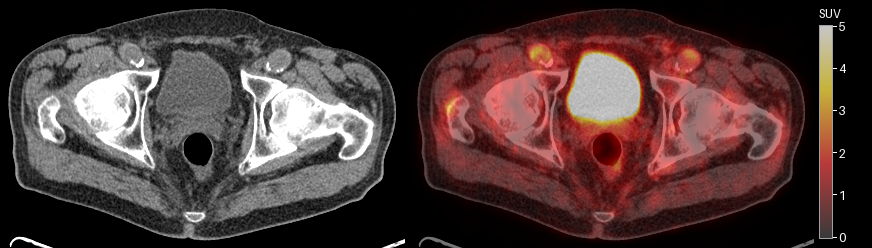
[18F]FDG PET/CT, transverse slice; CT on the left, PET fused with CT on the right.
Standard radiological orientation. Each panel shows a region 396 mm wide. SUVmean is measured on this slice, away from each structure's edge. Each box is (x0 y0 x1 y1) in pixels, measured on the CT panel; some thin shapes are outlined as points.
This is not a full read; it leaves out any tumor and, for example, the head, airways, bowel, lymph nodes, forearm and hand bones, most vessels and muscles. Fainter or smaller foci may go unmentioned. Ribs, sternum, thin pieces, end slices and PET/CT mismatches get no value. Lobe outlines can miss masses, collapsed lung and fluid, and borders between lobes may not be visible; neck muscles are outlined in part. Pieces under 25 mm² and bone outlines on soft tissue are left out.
Pelvis.
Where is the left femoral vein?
At (260 60 268 68).
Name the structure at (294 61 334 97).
Left iliopsoas, SUVmean 0.9.
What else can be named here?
Right gluteus medius: (27 91 36 103)
Right iliopsoas: (83 46 119 70); SUVmean 1.1
Urinary bladder: (157 51 231 117); peak above SUV 5, the top of the scale
Left femoral artery: (267 51 290 71); SUVmean 2.1
Left hip bone around the acetabulum: (240 71 296 173); SUVmean 1.1
Right gluteus maximus: outline 35,140 148,181 165,197 168,210 161,213 91,183 57,179 41,173 29,154 30,143; SUVmean 0.8
Left femur: (269 87 374 159); SUVmean 0.8
Right external iliac or femoral vein: (143 55 151 63)
Left gluteus maximus: (220 163 367 216); SUVmean 0.8
Right femur: (69 77 130 132) and (37 95 63 142); SUVmean 1.2
Right hip bone around the acetabulum: (97 69 159 165); SUVmean 1.1
Right external iliac or femoral artery: (120 43 142 65); SUVmean 2.6
Coccyx or lowest sacrum: (184 212 203 222)